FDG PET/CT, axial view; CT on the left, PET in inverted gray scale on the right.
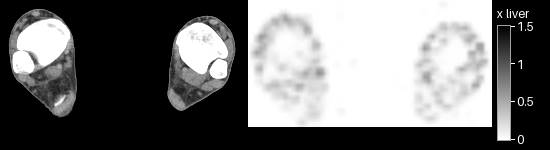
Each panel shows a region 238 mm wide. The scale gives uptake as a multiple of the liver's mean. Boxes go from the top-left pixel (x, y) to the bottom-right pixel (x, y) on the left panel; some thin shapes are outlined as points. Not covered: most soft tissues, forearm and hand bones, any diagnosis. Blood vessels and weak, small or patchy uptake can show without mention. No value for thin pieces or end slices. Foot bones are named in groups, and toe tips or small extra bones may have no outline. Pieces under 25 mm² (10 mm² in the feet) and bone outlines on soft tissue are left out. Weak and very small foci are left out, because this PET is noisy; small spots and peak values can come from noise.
The slice passes through the ankles or feet.
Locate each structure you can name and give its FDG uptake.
Left fibula, (209, 59) to (227, 78), mean uptake 0.3 times the liver's. Right fibula, (12, 50) to (34, 72), mean uptake 0.1 times the liver's. Left tibia (176, 23) to (227, 73): mean uptake 0.1 times the liver's. Right tibia, (17, 19) to (69, 66), mean uptake 0.2 times the liver's. Right tarsal bones: (56, 99) to (62, 105).